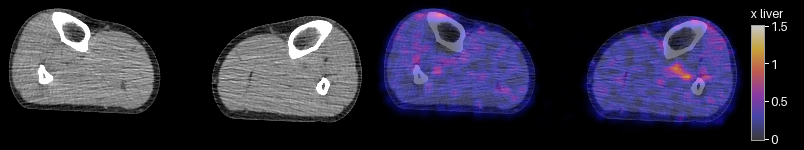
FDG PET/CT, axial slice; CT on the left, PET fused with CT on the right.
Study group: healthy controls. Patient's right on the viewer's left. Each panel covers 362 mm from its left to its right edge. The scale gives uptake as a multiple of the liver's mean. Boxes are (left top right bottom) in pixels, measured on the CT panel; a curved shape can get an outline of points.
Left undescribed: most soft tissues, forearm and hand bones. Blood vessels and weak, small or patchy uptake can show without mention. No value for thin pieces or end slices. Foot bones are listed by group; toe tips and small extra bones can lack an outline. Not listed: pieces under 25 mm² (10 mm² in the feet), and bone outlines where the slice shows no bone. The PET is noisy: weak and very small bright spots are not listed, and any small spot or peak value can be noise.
Lower legs.
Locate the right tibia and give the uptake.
At (52 12 90 52); mean uptake 0.1 times the liver's.
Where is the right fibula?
At (38 65 52 83).
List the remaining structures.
Left fibula: (316 78 329 94)
Left tibia: (288 20 331 58); mean uptake 0.1 times the liver's